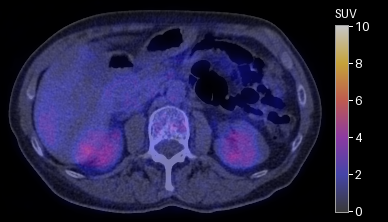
FDG PET/CT, transverse slice; PET fused with CT.
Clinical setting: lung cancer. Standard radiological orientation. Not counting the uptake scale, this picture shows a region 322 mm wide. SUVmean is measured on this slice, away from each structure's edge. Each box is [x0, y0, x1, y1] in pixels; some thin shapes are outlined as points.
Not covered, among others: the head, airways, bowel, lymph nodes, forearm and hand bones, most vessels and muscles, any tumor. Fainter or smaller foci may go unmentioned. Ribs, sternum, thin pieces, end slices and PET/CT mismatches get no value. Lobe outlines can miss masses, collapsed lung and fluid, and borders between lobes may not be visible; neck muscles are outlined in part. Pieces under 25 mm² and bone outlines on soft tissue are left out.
Abdomen.
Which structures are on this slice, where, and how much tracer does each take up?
Structures:
Gallbladder: [90, 47, 103, 67]
Left kidney: [214, 121, 269, 167]; SUVmean about 2.7
Liver: [34, 42, 110, 163]; SUVmean about 1.7 outside the focus
Pancreas: [128, 62, 163, 90]; SUVmean about 1.6
Stomach: [150, 27, 195, 54]; SUVmean about 0.5
Aorta: [167, 81, 186, 103]; SUVmean about 2.1
Inferior vena cava: [137, 90, 155, 101]
Left deep back muscles: [174, 164, 244, 200]; SUVmean about 0.8
Right deep back muscles: [90, 165, 163, 200]; SUVmean about 0.8
Left psoas: [193, 113, 209, 150]; SUVmean about 1.2
Right psoas: [125, 116, 144, 149]; SUVmean about 0.9
Vertebra: [144, 105, 195, 189]; SUVmean about 2.2
Right ribs: [31, 138, 41, 155] and [65, 170, 81, 177]
Left ribs: [298, 85, 304, 103] and [293, 135, 301, 149] and [253, 170, 267, 177]
A focus of increased uptake lies over the liver, at [84, 147, 91, 153]; peak SUV 4.3 in this picture.